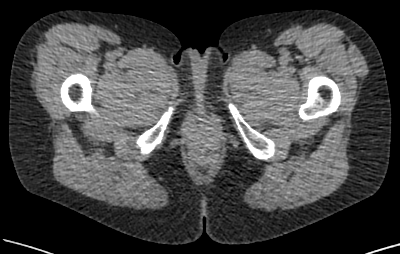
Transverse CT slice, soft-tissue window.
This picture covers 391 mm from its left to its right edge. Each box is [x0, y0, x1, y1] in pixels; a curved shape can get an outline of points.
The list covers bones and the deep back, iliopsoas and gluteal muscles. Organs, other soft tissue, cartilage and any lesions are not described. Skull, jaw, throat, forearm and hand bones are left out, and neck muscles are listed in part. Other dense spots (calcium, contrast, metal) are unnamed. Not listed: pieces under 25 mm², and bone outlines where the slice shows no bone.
The slice passes through the pelvis.
| Structure | Location |
|---|---|
| left inferior pubic (ischiopubic) ramus and ischium | outline 229,103 254,131 273,142 273,156 260,159 252,154 235,124 |
| right inferior pubic (ischiopubic) ramus and ischium | outline 169,106 173,110 162,132 161,141 148,154 140,153 138,137 153,128 |
| left femur | [299, 76, 340, 119] |
| right femur | [61, 73, 98, 116] |
| left gluteus maximus | [248, 126, 347, 208] |
| right gluteus maximus | [54, 129, 165, 207] |